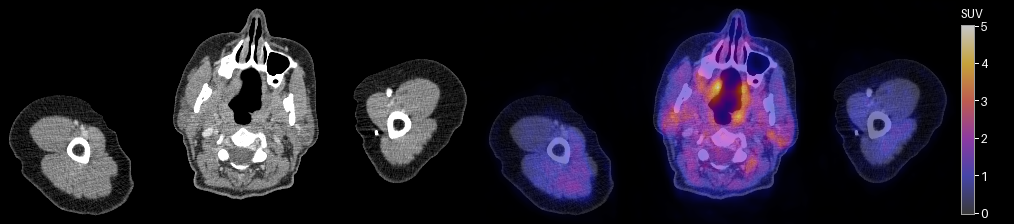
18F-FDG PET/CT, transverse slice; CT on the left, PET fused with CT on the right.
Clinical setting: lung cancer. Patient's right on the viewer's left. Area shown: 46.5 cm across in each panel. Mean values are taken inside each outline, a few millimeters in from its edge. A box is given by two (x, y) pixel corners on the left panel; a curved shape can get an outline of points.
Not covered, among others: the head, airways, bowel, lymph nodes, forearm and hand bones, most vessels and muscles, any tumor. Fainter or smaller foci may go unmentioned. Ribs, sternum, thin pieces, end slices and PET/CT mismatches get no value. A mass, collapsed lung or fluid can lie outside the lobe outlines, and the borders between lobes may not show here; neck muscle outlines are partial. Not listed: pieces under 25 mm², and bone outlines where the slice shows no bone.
Level of the upper cervical spine.
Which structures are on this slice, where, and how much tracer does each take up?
Anatomy and uptake:
- Left humerus: (387, 110)-(410, 138); mean SUV 0.5
- Right humerus: (67, 137)-(89, 163); mean SUV 0.8
- Cervical vertebrae (parts of two levels): (232, 129)-(266, 146) and (253, 150)-(265, 162) and (218, 150)-(228, 159) and (232, 164)-(245, 169)
There is a focus of increased uptake at the level of the upper neck, near the midline, in front of the spine (SUV up to 4.6 here), at (229, 80)-(241, 99). There is a focus of increased uptake at the level of the upper neck, left of the midline, in front of the spine (SUV up to 4.0 here), at (254, 109)-(263, 121). There is a focus of increased uptake at the level of the upper neck, left of the midline, in front of the spine (SUV up to 3.8 here), at (258, 85)-(267, 107).